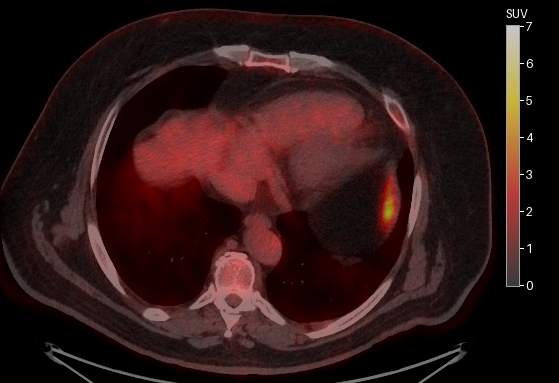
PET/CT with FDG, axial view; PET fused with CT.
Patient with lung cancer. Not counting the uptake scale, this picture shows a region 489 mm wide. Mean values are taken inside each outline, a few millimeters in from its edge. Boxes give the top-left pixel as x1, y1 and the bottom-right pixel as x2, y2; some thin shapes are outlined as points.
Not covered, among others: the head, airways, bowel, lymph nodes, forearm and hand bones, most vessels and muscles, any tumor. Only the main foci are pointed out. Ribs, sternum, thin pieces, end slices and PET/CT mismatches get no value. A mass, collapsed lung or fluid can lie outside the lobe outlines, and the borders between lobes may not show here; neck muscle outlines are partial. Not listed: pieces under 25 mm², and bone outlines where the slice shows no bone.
Lower chest and upper abdomen.
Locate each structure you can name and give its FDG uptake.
Liver x1=134 y1=115 x2=223 y2=182: SUVmean 2.0. Left lower lobe, outline 401,183 413,183 404,235 393,265 370,296 333,319 297,322 284,316 269,299 266,282 283,254 278,216 302,213 303,222 316,245 327,253 338,269 351,269 376,255 397,228 403,208, SUVmean 0.5. Right lower lobe, x1=97 y1=150 x2=240 y2=305, SUVmean 0.7. The right middle lobe is at outline 183,67 214,67 225,72 205,102 164,106 156,117 133,133 126,149 104,149 123,107 155,79, SUVmean 0.3. Left upper lobe at x1=398 y1=150 x2=413 y2=182. Myocardium x1=287 y1=121 x2=365 y2=190: SUVmean 1.0. Right atrium, x1=224 y1=130 x2=262 y2=179, SUVmean 1.8. The right ventricle is at x1=248 y1=91 x2=361 y2=152, SUVmean 1.5. Aorta, x1=243 y1=226 x2=282 y2=265, SUVmean 1.6. Inferior vena cava at x1=211 y1=172 x2=256 y2=202. The left deep back muscles are at x1=236 y1=316 x2=288 y2=344, SUVmean 0.7. The right deep back muscles are at x1=171 y1=311 x2=223 y2=335, SUVmean 0.7. Sternum: x1=244 y1=51 x2=289 y2=69. Vertebrae (parts of two levels) x1=214 y1=253 x2=253 y2=312 and x1=220 y1=311 x2=238 y2=327: SUVmean 1.6. The right ribs are at outline 115,107 111,128 91,187 95,148 103,126 and outline 90,226 99,237 123,293 105,274 94,254 and x1=191 y1=286 x2=215 y2=308 and x1=145 y1=310 x2=167 y2=320. The left ribs are at x1=385 y1=98 x2=408 y2=131 and x1=407 y1=178 x2=419 y2=237 and outline 388,282 376,303 348,326 320,337 306,335 354,312 and outline 255,292 283,320 283,323 269,318 254,304 252,297.
A focus of increased uptake lies in the lower chest or upper abdomen, left of the midline, at x1=383 y1=184 x2=394 y2=222; peak SUV 5.5 in this picture.